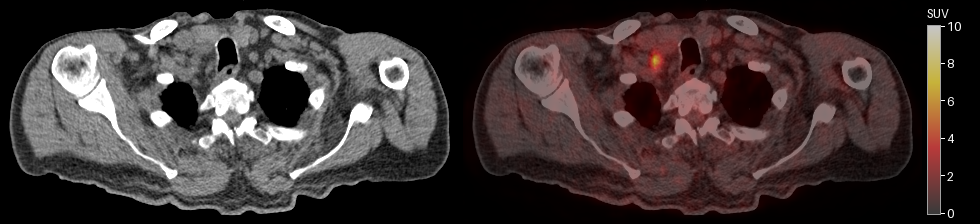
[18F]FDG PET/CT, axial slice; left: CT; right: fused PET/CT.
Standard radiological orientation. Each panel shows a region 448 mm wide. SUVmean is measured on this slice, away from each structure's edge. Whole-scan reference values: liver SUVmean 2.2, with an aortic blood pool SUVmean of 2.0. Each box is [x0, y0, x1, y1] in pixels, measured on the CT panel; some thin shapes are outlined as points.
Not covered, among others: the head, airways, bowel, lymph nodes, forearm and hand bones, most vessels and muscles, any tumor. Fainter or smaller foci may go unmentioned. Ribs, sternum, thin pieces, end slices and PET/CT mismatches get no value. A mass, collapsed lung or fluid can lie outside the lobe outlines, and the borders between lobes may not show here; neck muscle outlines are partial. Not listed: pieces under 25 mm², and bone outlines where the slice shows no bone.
Level of the thoracic inlet.
Anatomy and uptake:
- Left upper lobe: [259, 69, 308, 126]; SUVmean about 0.6, well below the liver
- Right upper lobe: [162, 84, 195, 126]
- Left thyroid lobe: [223, 27, 248, 46]; SUVmean about 0.9, below the liver
- Right thyroid lobe: [201, 26, 222, 44]; SUVmean about 1.3, below the liver
- Left deep back muscles: [241, 138, 272, 166]; SUVmean about 1.0
- Right deep back muscles: [199, 138, 232, 169]; SUVmean about 0.9
- Left clavicle: [263, 16, 294, 34]; SUVmean about 0.5
- Right clavicle: [146, 20, 177, 44]; SUVmean about 0.6
- Left humerus: [379, 57, 408, 89]; SUVmean about 0.5
- Right humerus: [52, 45, 99, 97]; SUVmean about 0.7
- Left scapula: outline 360,102 371,108 367,120 351,126 339,149 324,165 318,164 292,177 289,174 304,162 316,160 340,143 352,109; SUVmean about 0.6
- Right scapula: outline 101,79 114,103 120,130 142,152 174,170 176,173 172,177 168,177 160,165 146,158 143,160 104,115 79,103 79,98; SUVmean about 0.8
- Vertebrae (parts of three levels): [213, 78, 246, 92] and [215, 90, 248, 114] and [241, 118, 271, 143] and [216, 120, 224, 125] and [213, 121, 232, 142] and [199, 127, 218, 146] and [236, 129, 244, 134]; SUVmean about 1.3
- Right ribs: [158, 73, 172, 83] and [201, 96, 213, 108] and [152, 112, 171, 125]
- Left ribs: [285, 61, 306, 71] and [309, 90, 323, 108] and [249, 92, 253, 99] and [267, 127, 301, 139]
Focal uptake in the lower neck or upper chest, right of the midline, at [186, 51, 199, 70]: peak SUV 6.9 in this picture.